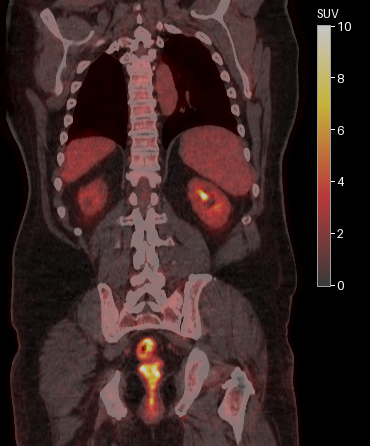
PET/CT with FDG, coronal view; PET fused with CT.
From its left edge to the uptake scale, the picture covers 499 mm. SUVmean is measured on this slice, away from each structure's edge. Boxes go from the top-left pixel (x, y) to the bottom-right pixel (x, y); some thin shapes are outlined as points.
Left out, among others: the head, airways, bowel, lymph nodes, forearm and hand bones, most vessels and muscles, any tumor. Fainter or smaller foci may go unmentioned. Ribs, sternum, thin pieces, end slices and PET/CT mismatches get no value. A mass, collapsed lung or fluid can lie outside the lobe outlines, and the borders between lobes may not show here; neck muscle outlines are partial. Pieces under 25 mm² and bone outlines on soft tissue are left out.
The plane lies in the back part of the trunk.
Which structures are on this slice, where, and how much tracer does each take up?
Anatomy and uptake:
Left kidney: (188, 177) to (229, 226); mean SUV 3.0
Right kidney: (79, 180) to (106, 212); mean SUV 2.4
Liver: (63, 136) to (114, 181); mean SUV 2.2
Lower lobe of the left lung: (162, 37) to (236, 148); mean SUV 0.6
Lower lobe of the right lung: (68, 58) to (126, 148); mean SUV 0.6
Upper lobe of the left lung: outline (190, 38) (195, 38) (200, 44) (203, 45) (203, 48) (208, 52) (213, 64) (206, 62) (206, 58) (196, 50) (196, 45) and (176, 35) to (181, 36)
Upper lobe of the right lung: outline (100, 56) (109, 57) (100, 64) (96, 65) (93, 71) (89, 72) (91, 66) (96, 62)
Spleen: (178, 126) to (250, 195); mean SUV 1.9
Aorta: (155, 65) to (176, 114); mean SUV 1.8
Left paraspinal muscles: (161, 247) to (186, 275) and (143, 0) to (163, 30); mean SUV 0.8
Right paraspinal muscles: (101, 248) to (132, 295) and (114, 10) to (135, 37) and (116, 236) to (124, 242); mean SUV 0.7
Right gluteus maximus: (40, 320) to (92, 445); mean SUV 0.5
Left gluteus medius: (202, 282) to (260, 366); mean SUV 0.6
Right gluteus medius: (76, 289) to (100, 335); mean SUV 0.4
Left pelvic bone: (175, 348) to (208, 415); mean SUV 1.1
Left iliac bone: (180, 275) to (210, 338); mean SUV 1.2
Right iliac bone: (97, 283) to (117, 342); mean SUV 1.3
Right ischium: (100, 371) to (126, 419); mean SUV 0.9
Sacrum: (116, 290) to (181, 337); mean SUV 1.4
Left femur: (218, 367) to (252, 442); mean SUV 1.0
Left scapula: outline (220, 0) (229, 0) (228, 6) (226, 7) (226, 9) (222, 16) (222, 20) (226, 29) (228, 31) (228, 34) (234, 49) (234, 53) (238, 65) (240, 66) (242, 71) (245, 73) (246, 79) (248, 82) (249, 97) (246, 97) (244, 93) (243, 80) (236, 65) (232, 44) (225, 28) (223, 27) (221, 23) (218, 22) (217, 20) (215, 20) (214, 18) (197, 18) (196, 16) (192, 15) (192, 12) (194, 14) (199, 14) (200, 16) (207, 16) (208, 14) (212, 14) (217, 8); mean SUV 0.6
Right scapula: outline (45, 9) (49, 10) (59, 34) (66, 40) (80, 42) (92, 31) (92, 36) (87, 41) (68, 45) (65, 52) (64, 67) (59, 73) (61, 82) (61, 92) (59, 93) (55, 92) (55, 82) (64, 49) (62, 42) (52, 34) (41, 18) (41, 12); mean SUV 0.8
Vertebrae (parts of 17 levels): (136, 5) to (139, 9) and (136, 16) to (140, 23) and (156, 23) to (161, 30) and (134, 26) to (150, 39) and (118, 38) to (152, 48) and (130, 54) to (150, 72) and (128, 73) to (151, 88) and (129, 89) to (153, 102) and (130, 103) to (154, 118) and (129, 119) to (156, 134) and (131, 135) to (157, 149) and (130, 152) to (159, 169) and (129, 171) to (156, 186) and (129, 192) to (135, 204) and (151, 194) to (156, 204) and outline (151, 208) (155, 213) (164, 213) (165, 221) (154, 224) (150, 242) (147, 240) (147, 231) (143, 228) (141, 244) (138, 246) (134, 224) (121, 225) (118, 220) (120, 217) (128, 217) (133, 210) (137, 210) (138, 216) (144, 222) and outline (154, 229) (161, 241) (170, 238) (172, 244) (170, 246) (160, 244) (153, 247) (152, 265) (147, 260) (144, 251) (143, 261) (140, 263) (136, 258) (137, 248) (130, 246) (132, 234) (135, 233) (135, 242) (138, 250) (144, 241) (147, 247) (151, 246) and (135, 254) to (157, 286) and (133, 255) to (139, 268) and outline (160, 275) (164, 276) (164, 284) (159, 287) (160, 295) (158, 300) (148, 291) (141, 293) (135, 302) (130, 300) (130, 292) (135, 292) (144, 285) (151, 285) (158, 289) and (130, 276) to (134, 284); mean SUV 1.5
Right ribs: (107, 42) to (118, 53) and (120, 52) to (129, 62) and (77, 61) to (87, 72) and (71, 82) to (79, 92) and (66, 100) to (75, 109) and (64, 115) to (72, 127) and (60, 133) to (66, 144) and (57, 154) to (62, 165) and (126, 173) to (128, 179) and (54, 178) to (60, 190) and (57, 206) to (64, 218) and (74, 227) to (79, 235)
Left ribs: (165, 24) to (179, 32) and (196, 31) to (210, 44) and (156, 37) to (162, 46) and (150, 49) to (155, 60) and (212, 54) to (221, 64) and (221, 72) to (228, 81) and (227, 89) to (235, 97) and (231, 105) to (238, 116) and (238, 126) to (243, 135) and (244, 149) to (249, 160) and (157, 177) to (159, 183) and (253, 184) to (257, 195) and (242, 215) to (249, 223)
On PET there is increased uptake at (196, 189) to (207, 200) and (214, 203) to (221, 211), in or next to the left kidney (highest among them: peak above the display maximum of SUV 10).
There is increased uptake outside the named organs at (138, 362) to (159, 408) and (138, 338) to (153, 358) (highest among them: peak above the display maximum of SUV 10).